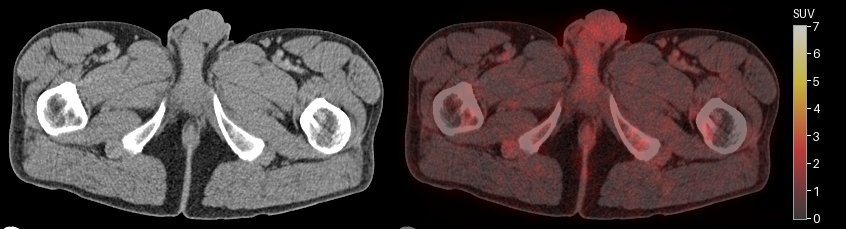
[18F]FDG PET/CT, transverse slice; left: CT; right: fused PET/CT.
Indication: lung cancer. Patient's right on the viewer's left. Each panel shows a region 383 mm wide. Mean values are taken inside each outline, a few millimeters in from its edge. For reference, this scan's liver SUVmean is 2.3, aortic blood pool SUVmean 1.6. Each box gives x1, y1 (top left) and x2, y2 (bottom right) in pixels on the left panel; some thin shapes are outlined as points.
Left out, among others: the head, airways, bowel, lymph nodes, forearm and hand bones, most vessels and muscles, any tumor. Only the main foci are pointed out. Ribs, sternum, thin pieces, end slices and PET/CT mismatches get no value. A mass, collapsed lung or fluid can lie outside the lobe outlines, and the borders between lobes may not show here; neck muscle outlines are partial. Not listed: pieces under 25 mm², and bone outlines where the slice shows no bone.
Pelvis.
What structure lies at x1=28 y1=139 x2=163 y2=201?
Right gluteus maximus, SUVmean 0.5.
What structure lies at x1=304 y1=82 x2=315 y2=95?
Left iliopsoas.
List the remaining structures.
Left inferior pubic (ischiopubic) ramus and ischium: outline 213,95 234,125 263,142 260,154 252,160 239,157 228,143 217,123; SUVmean 1.4
Left gluteus maximus: x1=208 y1=158 x2=357 y2=204; SUVmean 0.6
Right femur: x1=37 y1=82 x2=86 y2=135; SUVmean 0.8
Left femur: x1=300 y1=98 x2=350 y2=153; SUVmean 0.7
Right inferior pubic (ischiopubic) ramus and ischium: outline 162,102 164,112 155,132 140,151 127,149 122,139 150,121; SUVmean 1.1